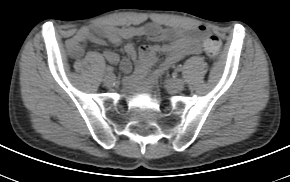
CT, axial slice, soft-tissue window.
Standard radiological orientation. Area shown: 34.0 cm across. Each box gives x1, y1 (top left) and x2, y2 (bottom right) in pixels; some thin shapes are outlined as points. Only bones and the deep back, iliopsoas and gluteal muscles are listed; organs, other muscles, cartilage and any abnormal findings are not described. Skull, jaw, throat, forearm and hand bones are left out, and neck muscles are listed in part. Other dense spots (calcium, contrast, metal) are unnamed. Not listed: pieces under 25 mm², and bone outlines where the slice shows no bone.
Pelvis.
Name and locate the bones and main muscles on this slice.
Labeled structures:
Left ilium: outline 236,24 243,27 244,36 235,76 209,109 193,141 184,149 176,150 173,143 195,104 194,97 206,96 225,73
Right ilium: outline 47,22 53,27 67,80 79,91 94,95 93,101 99,114 114,137 110,148 103,147 94,139 74,101 54,78 42,34 42,27
Sacrum: x1=94 y1=93 x2=194 y2=152
Left deep back muscles: x1=147 y1=142 x2=170 y2=157
Right deep back muscles: x1=116 y1=138 x2=138 y2=156
Left gluteus maximus: x1=191 y1=120 x2=255 y2=153
Right gluteus maximus: outline 32,118 48,120 66,132 85,139 93,145 96,152 87,153 44,136 33,126
Left gluteus medius: outline 257,51 263,56 266,71 262,103 252,112 204,132 202,129 208,117 246,81
Right gluteus medius: outline 26,53 30,55 37,74 48,89 81,117 84,123 81,130 72,130 54,118 37,114 28,107 22,93 20,71 21,60
Left gluteus minimus: outline 245,40 252,48 247,77 235,93 219,101 236,76
Right gluteus minimus: outline 38,40 42,43 47,67 65,93 65,98 49,87 37,70 35,43
Left iliopsoas: x1=181 y1=46 x2=228 y2=94
Right iliopsoas: x1=63 y1=53 x2=105 y2=92